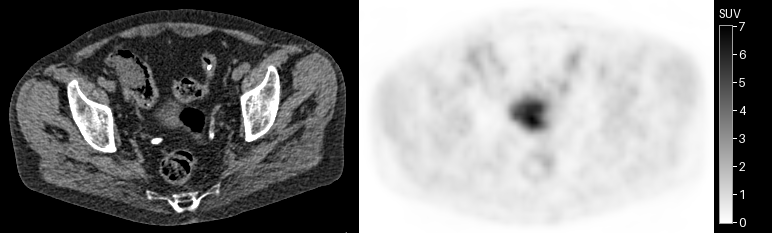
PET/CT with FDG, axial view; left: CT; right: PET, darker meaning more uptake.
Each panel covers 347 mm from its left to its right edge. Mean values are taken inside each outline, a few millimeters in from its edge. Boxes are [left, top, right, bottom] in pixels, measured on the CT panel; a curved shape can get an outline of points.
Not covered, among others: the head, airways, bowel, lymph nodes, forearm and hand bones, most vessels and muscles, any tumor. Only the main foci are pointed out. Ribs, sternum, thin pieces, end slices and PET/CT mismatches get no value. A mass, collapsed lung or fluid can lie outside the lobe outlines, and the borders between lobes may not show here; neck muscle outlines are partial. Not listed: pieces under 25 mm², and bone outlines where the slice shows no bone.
Pelvic level.
| Structure | Location | Uptake |
|---|---|---|
| urinary bladder | [163, 102, 178, 112] | - |
| left external iliac artery | [241, 63, 250, 71] | - |
| right external iliac artery | [97, 77, 105, 85] | - |
| left external iliac vein | [232, 66, 244, 80] | - |
| right external iliac vein | [105, 80, 114, 91] | - |
| left gluteus maximus | outline 322,123 324,145 313,163 248,196 234,200 221,196 229,181 267,163 292,141 | SUVmean about 0.8 |
| right gluteus maximus | [38, 152, 144, 205] | SUVmean about 0.8 |
| left gluteus medius | outline 318,63 325,64 330,70 333,84 327,114 313,128 280,140 280,135 314,103 315,87 309,79 309,69 | SUVmean about 1.0 |
| right gluteus medius | [18, 95, 67, 156] | SUVmean about 1.1 |
| left gluteus minimus | [272, 64, 307, 133] | SUVmean about 0.8 |
| right gluteus minimus | outline 44,87 54,90 60,109 87,145 69,139 62,129 46,119 41,100 | SUVmean about 0.8 |
| left iliopsoas | outline 282,47 288,49 287,59 279,65 269,66 256,85 243,88 241,80 246,72 | SUVmean about 0.9 |
| right iliopsoas | [55, 70, 105, 103] | SUVmean about 1.0 |
| left ilium and acetabulum | [240, 66, 279, 140] | SUVmean about 1.1 |
| right ilium and acetabulum | [68, 81, 116, 151] | SUVmean about 1.1 |
| sacrum | outline 217,184 217,193 208,193 201,197 190,212 187,212 187,207 191,205 190,200 179,203 181,207 185,207 185,212 180,212 167,199 149,199 146,193 150,190 165,198 191,192 202,195 | - |
On PET there is increased uptake at [154, 101, 184, 128], in or next to the urinary bladder (peak SUV 6.9 in this picture).